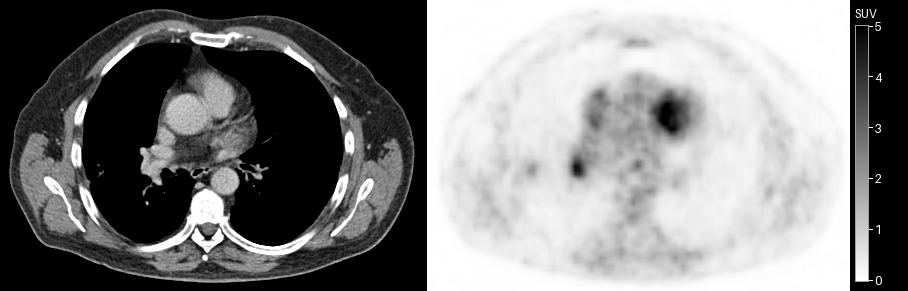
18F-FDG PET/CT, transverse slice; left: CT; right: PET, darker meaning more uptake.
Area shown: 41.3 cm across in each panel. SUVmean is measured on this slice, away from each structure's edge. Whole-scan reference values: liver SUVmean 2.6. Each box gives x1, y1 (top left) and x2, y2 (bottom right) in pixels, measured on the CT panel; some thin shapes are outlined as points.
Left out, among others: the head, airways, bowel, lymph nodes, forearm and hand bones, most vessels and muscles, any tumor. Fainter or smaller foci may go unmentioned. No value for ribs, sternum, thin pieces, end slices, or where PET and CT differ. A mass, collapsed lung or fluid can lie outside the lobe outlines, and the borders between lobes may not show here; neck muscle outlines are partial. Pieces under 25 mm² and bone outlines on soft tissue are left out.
Thoracic level.
| Structure | Location | Uptake |
|---|---|---|
| left lower lobe | x1=231 y1=153 x2=340 y2=245 | SUVmean 0.4, well below the liver |
| right lower lobe | x1=90 y1=167 x2=194 y2=242 | SUVmean 0.5, well below the liver |
| right middle lobe | x1=94 y1=123 x2=156 y2=171 | SUVmean 0.6, well below the liver |
| left upper lobe | x1=203 y1=47 x2=340 y2=163 | SUVmean 0.5, well below the liver |
| right upper lobe | x1=83 y1=44 x2=188 y2=180 | SUVmean 0.3, well below the liver |
| aorta | x1=166 y1=93 x2=208 y2=134 and x1=211 y1=167 x2=239 y2=194 | SUVmean 1.8, below the liver |
| junction of the right ventricular outflow tract and the main pulmonary artery | x1=198 y1=73 x2=233 y2=116 | SUVmean 1.9, below the liver |
| pulmonary artery | x1=151 y1=155 x2=170 y2=171 | - |
| left deep back muscles | x1=212 y1=244 x2=254 y2=263 | SUVmean 1.3 |
| right deep back muscles | x1=161 y1=243 x2=200 y2=263 | SUVmean 1.4 |
| left scapula | outline 367,179 371,179 373,182 369,192 356,204 351,217 346,223 336,233 332,234 351,213 358,192 | - |
| right scapula | outline 46,177 53,179 60,186 73,216 78,220 82,229 70,217 64,199 46,185 44,181 | - |
| sternum | x1=190 y1=32 x2=229 y2=46 | - |
| vertebrae (parts of two levels) | x1=190 y1=191 x2=221 y2=224 and x1=192 y1=231 x2=201 y2=239 and x1=213 y1=231 x2=223 y2=239 and x1=192 y1=237 x2=223 y2=251 | - |
| right ribs | x1=101 y1=44 x2=133 y2=74 and x1=75 y1=101 x2=85 y2=125 and x1=72 y1=144 x2=80 y2=166 and x1=81 y1=189 x2=99 y2=225 and outline 188,220 192,225 192,230 184,239 158,250 144,249 144,247 159,244 174,237 185,227 | - |
| left ribs | x1=284 y1=47 x2=314 y2=71 and x1=335 y1=97 x2=345 y2=117 and x1=346 y1=132 x2=353 y2=154 and x1=332 y1=177 x2=347 y2=209 and outline 225,219 239,236 262,246 283,246 306,235 310,237 288,253 258,253 241,246 224,233 | - |
A focus of increased uptake lies in the chest, right of the midline, next to the pulmonary artery, at x1=146 y1=163 x2=153 y2=174; peak SUV 4.8 in this picture.